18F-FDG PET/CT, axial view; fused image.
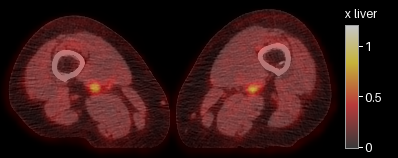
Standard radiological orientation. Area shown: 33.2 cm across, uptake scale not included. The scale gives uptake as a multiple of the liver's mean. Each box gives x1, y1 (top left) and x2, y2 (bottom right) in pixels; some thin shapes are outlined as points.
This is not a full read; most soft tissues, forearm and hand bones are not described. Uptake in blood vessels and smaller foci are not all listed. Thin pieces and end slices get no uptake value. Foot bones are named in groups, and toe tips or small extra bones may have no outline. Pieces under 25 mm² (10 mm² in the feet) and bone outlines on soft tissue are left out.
The slice passes through the thighs.
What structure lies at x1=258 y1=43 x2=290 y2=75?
Left femur, mean uptake 0.2 times the liver's.
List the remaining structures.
Right femur: x1=52 y1=50 x2=84 y2=81; mean uptake 0.2 times the liver's